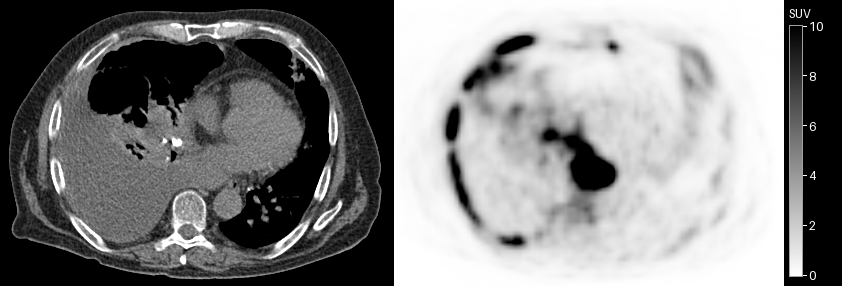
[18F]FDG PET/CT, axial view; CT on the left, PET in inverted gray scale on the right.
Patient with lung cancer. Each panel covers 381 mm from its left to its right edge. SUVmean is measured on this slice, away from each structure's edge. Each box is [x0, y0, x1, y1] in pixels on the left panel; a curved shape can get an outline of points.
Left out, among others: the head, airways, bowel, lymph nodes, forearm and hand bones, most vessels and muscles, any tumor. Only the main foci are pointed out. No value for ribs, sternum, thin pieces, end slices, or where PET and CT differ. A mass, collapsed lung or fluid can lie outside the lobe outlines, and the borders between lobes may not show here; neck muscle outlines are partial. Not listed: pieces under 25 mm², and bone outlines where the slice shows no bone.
The slice passes through the chest.
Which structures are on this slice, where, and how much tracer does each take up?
On this slice:
Left lower lobe: [220, 174, 316, 249]; SUVmean about 0.9
Left upper lobe: [275, 88, 328, 182] and [237, 40, 288, 79]; SUVmean about 0.8
Myocardium: [251, 103, 304, 170]; SUVmean about 1.6
Left atrium: [205, 139, 262, 173]; SUVmean about 1.8
Right atrium: [185, 87, 220, 132]; SUVmean about 1.8
Left ventricle: [240, 119, 291, 161]; SUVmean about 1.5
Right ventricle: [228, 79, 285, 113]; SUVmean about 1.0
Aorta: [214, 190, 242, 219] and [221, 110, 240, 136]; SUVmean about 1.8
Left deep back muscles: [189, 248, 233, 266]; SUVmean about 1.1
Right deep back muscles: [141, 247, 179, 264]; SUVmean about 0.9
Left scapula: [314, 203, 340, 229]
Sternum: [183, 24, 220, 39]
Vertebrae (parts of two levels): [155, 192, 217, 252] and [179, 255, 185, 263]
Right ribs: outline 104,40 110,44 99,55 95,56 87,66 78,70 77,67 83,57 and [49, 102, 60, 138] and [51, 160, 63, 193] and outline 71,217 76,217 99,236 103,246 111,252 98,249 84,238 72,223
Left ribs: outline 298,42 314,57 321,67 324,78 318,75 296,50 292,49 292,46 296,46 and [329, 113, 336, 144] and [314, 167, 328, 201] and outline 303,224 307,226 293,244 271,258 263,258 272,253 280,240
Increased uptake in the chest, right of the midline covers [65, 32, 224, 229] (peak over SUV 10, where the scale ends). Increased uptake in the chest, right of the midline covers [48, 99, 91, 229] (peak over SUV 10, where the scale ends). Focal uptake in the chest, right of the midline, next to a right rib, at [101, 232, 133, 249]: peak over SUV 10, where the scale ends. There is a focus of increased uptake in the chest, left of the midline, next to the sternum (peak over SUV 10, where the scale ends), at [210, 39, 226, 53]. There is a focus of increased uptake in the chest, left of the midline, next to the left upper lobe (peak SUV 5.0 in this picture), at [288, 65, 306, 91]. A focus of increased uptake lies in the chest, left of the midline, next to a left rib and the left upper lobe, at [287, 47, 318, 85]; peak SUV 4.8 in this picture.